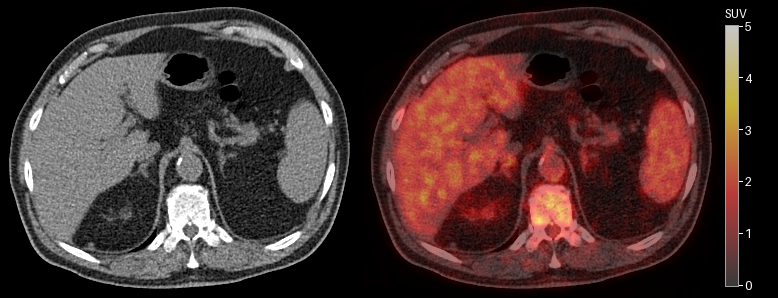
PET/CT with FDG, transverse slice; left: CT; right: fused PET/CT.
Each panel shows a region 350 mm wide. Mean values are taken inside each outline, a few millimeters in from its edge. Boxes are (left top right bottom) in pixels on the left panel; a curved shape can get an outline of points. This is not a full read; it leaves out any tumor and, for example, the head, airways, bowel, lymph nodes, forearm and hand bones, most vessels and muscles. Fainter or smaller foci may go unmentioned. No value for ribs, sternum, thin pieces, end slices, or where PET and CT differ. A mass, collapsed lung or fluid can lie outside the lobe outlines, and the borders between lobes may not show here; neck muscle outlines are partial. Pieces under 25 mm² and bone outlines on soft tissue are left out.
The slice passes through the abdomen.
On this slice:
Left adrenal gland: (217 150 233 169)
Right adrenal gland: (134 159 152 178)
Liver: (31 53 166 241); SUVmean 1.9
Pancreas: (230 117 258 142)
Spleen: (276 100 326 203); SUVmean 1.9, similar to the liver
Stomach: (161 51 215 90); SUVmean 0.2, well below the liver
Aorta: (176 153 203 181); SUVmean 1.5, below the liver
Inferior vena cava: (134 142 160 161); SUVmean 1.1, below the liver
Portal and splenic vein: (121 114 135 133) and (228 137 246 144)
Left deep back muscles: (197 244 260 267); SUVmean 0.7
Right deep back muscles: (121 247 186 275); SUVmean 0.7
Vertebrae (parts of two levels): (164 185 218 250) and (188 251 196 267); SUVmean 2.4
Right ribs: (30 110 41 130) and (25 162 32 192) and (148 226 169 249) and (62 244 100 263)
Left ribs: (293 60 301 69) and (322 102 330 126) and (321 165 333 199) and (211 221 231 241) and (265 233 298 249)